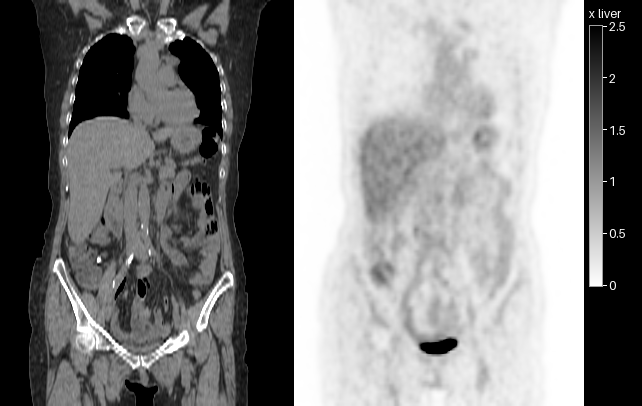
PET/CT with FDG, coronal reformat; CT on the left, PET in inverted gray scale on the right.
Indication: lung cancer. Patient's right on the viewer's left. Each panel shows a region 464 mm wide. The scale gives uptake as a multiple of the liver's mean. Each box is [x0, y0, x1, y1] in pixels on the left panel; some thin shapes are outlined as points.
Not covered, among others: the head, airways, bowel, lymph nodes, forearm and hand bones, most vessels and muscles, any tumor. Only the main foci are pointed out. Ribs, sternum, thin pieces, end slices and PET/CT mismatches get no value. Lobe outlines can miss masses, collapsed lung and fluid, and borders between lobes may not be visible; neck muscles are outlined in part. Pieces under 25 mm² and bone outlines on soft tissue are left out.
The plane lies in the middle of the trunk.
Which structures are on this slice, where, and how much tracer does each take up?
| Structure | Location | Uptake |
|---|---|---|
| urinary bladder | [122, 340, 161, 352] | peak above 2.5 times the liver's mean, the top of the scale |
| liver | [67, 116, 177, 239] | here 1.0 times the whole liver's mean |
| left lower lobe | [195, 109, 222, 136] | mean uptake 0.2 times the liver's |
| right lower lobe | [69, 100, 128, 136] | mean uptake 0.4 times the liver's |
| right middle lobe | [75, 81, 129, 105] | mean uptake 0.3 times the liver's |
| left upper lobe | [170, 37, 220, 111] | mean uptake 0.3 times the liver's |
| right upper lobe | [77, 34, 133, 86] | mean uptake 0.2 times the liver's |
| pancreas | [159, 156, 175, 180] | mean uptake 0.6 times the liver's |
| stomach | [171, 128, 202, 152] | mean uptake 0.9 times the liver's |
| myocardium | outline 173,87 184,87 184,90 189,91 194,97 198,115 191,124 166,124 165,121 160,121 158,118 157,106 159,106 162,115 166,119 171,119 172,122 186,122 193,115 193,106 188,96 185,96 184,93 176,93 175,96 170,96 167,93 167,91 172,91 | - |
| right atrium | [127, 87, 156, 124] | mean uptake 0.7 times the liver's |
| left ventricle | [157, 94, 192, 121] | mean uptake 0.7 times the liver's |
| aorta | [136, 50, 162, 99] and [138, 181, 149, 236] | mean uptake 0.8 times the liver's |
| left common iliac artery | outline 146,237 148,237 148,239 150,240 151,246 153,247 154,252 158,256 158,261 155,255 149,255 145,243 | - |
| left iliac artery | [171, 297, 177, 308] | - |
| right iliac artery | outline 131,253 133,253 133,255 129,262 129,268 123,272 119,278 117,286 115,287 114,293 111,293 114,281 116,280 116,275 119,274 122,265 126,259 129,258 and [108, 300, 110, 305] | - |
| left common iliac vein | [136, 247, 146, 261] | - |
| left external iliac vein | [173, 309, 178, 327] | - |
| right external iliac vein | [105, 306, 110, 321] | - |
| right common iliac vein | [126, 244, 134, 255] | - |
| inferior vena cava | [124, 178, 138, 243] and [133, 119, 143, 130] | mean uptake 0.8 times the liver's |
| pulmonary artery | [157, 69, 173, 86] | mean uptake 0.8 times the liver's |
| left gluteus medius | [219, 294, 232, 330] | mean uptake 0.2 times the liver's |
| right gluteus medius | [45, 275, 60, 343] | mean uptake 0.3 times the liver's |
| left gluteus minimus | [210, 297, 222, 333] | mean uptake 0.3 times the liver's |
| right gluteus minimus | [60, 287, 71, 330] | mean uptake 0.4 times the liver's |
| left iliopsoas | [179, 294, 209, 361] | mean uptake 0.3 times the liver's |
| right iliopsoas | outline 108,265 113,265 110,296 104,306 102,324 95,324 86,306 83,305 80,297 75,293 72,284 77,287 80,294 90,294 91,297 96,297 101,278 105,274 and [75, 353, 87, 374] | mean uptake 0.4 times the liver's |
| left ilium | outline 226,272 230,272 232,275 233,283 231,286 226,286 218,294 208,312 206,327 198,330 197,322 202,309 | mean uptake 0.6 times the liver's |
| left acetabulum and pubic bone | outline 182,331 186,331 188,334 188,339 184,346 179,346 178,349 173,349 172,352 164,352 163,355 155,358 148,365 148,368 144,368 144,365 141,364 141,356 149,356 155,350 160,350 166,340 174,340 175,337 180,336 | mean uptake 0.5 times the liver's |
| right ilium, acetabulum and superior pubic ramus | outline 56,259 61,259 63,262 68,283 84,306 85,311 88,312 89,318 96,325 99,325 106,334 109,334 114,343 118,344 122,350 131,353 132,356 137,356 140,362 137,368 133,368 129,361 126,361 113,349 97,349 96,340 92,336 89,336 88,333 83,333 82,330 77,330 78,322 70,297 58,275 53,271 | mean uptake 0.6 times the liver's |
| left clavicle | [160, 19, 175, 33] | mean uptake 0.6 times the liver's |
| right clavicle | [127, 16, 143, 33] | mean uptake 0.6 times the liver's |
| right femur | [76, 331, 94, 352] | mean uptake 0.2 times the liver's |
| right ribs | [116, 28, 119, 33] and [96, 34, 101, 40] and [83, 47, 88, 52] and [76, 62, 81, 68] and [72, 78, 77, 83] and [70, 94, 74, 102] and [67, 112, 70, 124] and [63, 137, 66, 146] and [63, 156, 66, 165] | - |
| left ribs | [211, 53, 216, 61] and [217, 66, 222, 74] and [220, 84, 225, 93] and [221, 100, 226, 111] and [222, 119, 225, 130] and [222, 144, 225, 152] and [220, 169, 224, 177] | - |